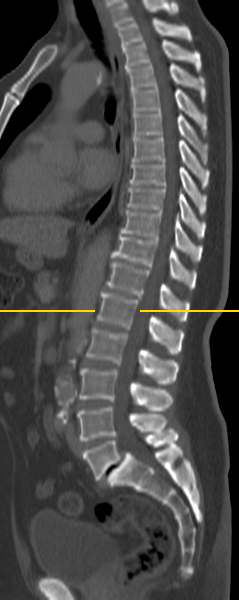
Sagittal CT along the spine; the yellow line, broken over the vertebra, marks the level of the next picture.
The line runs through the body of L1.
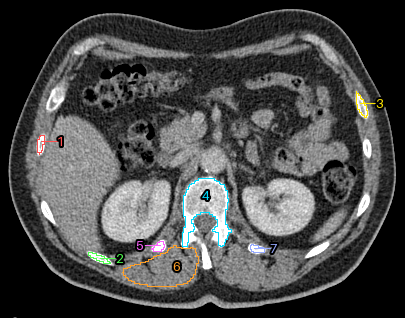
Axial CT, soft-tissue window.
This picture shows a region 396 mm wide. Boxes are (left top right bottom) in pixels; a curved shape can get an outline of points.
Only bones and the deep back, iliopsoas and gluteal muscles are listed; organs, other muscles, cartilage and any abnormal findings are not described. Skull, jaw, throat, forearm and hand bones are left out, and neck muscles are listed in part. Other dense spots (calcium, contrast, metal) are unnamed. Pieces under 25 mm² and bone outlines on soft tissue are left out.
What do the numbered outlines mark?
1: right 9th rib
2: right 11th rib
3: left 8th rib
4: L1 vertebra
5: right 12th rib
6: right deep back muscles
7: left 12th rib
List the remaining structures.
Part of T12: (201 246 210 268) and (189 235 196 240)
Left 9th rib: (364 139 370 155)
Left 10th rib: (357 193 369 215)
Left 11th rib: (307 242 329 257)
Right 8th rib: (47 90 62 109)
Right 10th rib: (40 201 53 221)
Left deep back muscles: (213 242 290 286)
Left psoas: (234 207 238 215)
Right psoas: (171 205 178 220)